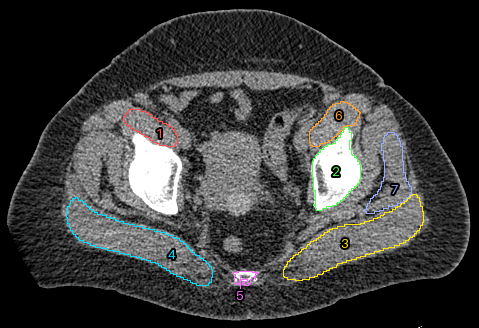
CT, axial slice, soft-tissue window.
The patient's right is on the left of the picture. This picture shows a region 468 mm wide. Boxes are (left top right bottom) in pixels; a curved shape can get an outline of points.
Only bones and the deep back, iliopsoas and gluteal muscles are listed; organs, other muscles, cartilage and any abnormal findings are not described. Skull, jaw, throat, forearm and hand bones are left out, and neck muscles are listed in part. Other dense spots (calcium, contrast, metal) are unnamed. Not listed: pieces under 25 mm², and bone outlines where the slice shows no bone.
Pelvis.
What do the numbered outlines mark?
1: right iliopsoas muscle
2: left iliac bone and acetabulum
3: left gluteus maximus
4: right gluteus maximus
5: sacrum
6: left iliopsoas muscle
7: left gluteus medius
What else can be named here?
Right iliac bone and acetabulum: (129 134 182 214)
Right gluteus medius: (72 141 114 208)
Left gluteus minimus: (346 127 379 208)
Right gluteus minimus: (107 149 142 205)